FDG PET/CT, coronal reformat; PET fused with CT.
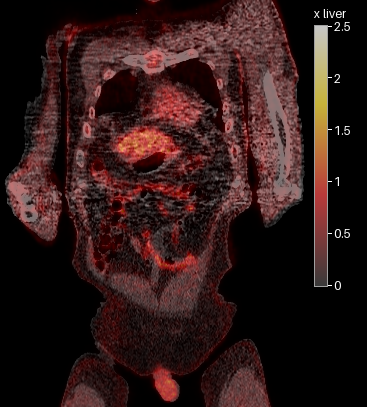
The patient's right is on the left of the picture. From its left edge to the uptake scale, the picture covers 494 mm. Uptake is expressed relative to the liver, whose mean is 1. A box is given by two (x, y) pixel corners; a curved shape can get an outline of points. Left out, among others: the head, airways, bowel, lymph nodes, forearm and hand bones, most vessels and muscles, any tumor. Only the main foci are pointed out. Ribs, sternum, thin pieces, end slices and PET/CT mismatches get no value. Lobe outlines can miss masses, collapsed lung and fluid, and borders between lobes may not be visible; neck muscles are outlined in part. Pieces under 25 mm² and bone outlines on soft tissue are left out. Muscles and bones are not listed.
The plane lies in the front part of the trunk.
Liver, (116, 132)-(171, 163), here 0.9 times the whole liver's mean. Middle lobe of the right lung, (95, 89)-(134, 116), about 0.1 x liver. Upper lobe of the left lung outline (185, 63) (200, 64) (206, 67) (209, 72) (209, 77) (220, 105) (219, 122) (221, 131) (213, 123) (217, 108) (201, 100) (192, 87) (180, 84) (169, 77) (170, 73) (180, 64): about 0.1 x liver. Upper lobe of the right lung at (105, 76)-(134, 90). The stomach with its contents is at (129, 148)-(178, 176), about 0.3 x liver. Heart muscle: (188, 100)-(200, 115). Right ventricle (153, 83)-(195, 126): about 0.7 x liver.